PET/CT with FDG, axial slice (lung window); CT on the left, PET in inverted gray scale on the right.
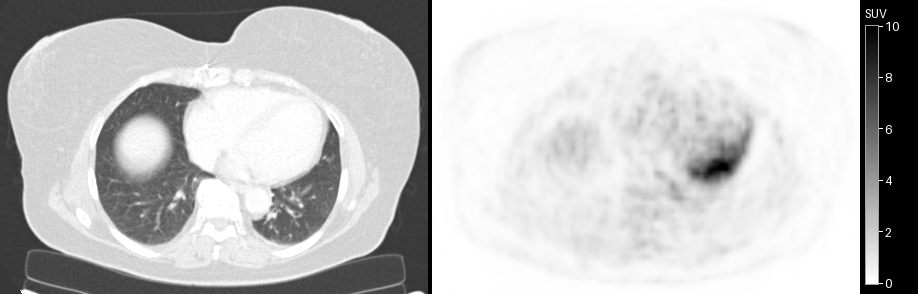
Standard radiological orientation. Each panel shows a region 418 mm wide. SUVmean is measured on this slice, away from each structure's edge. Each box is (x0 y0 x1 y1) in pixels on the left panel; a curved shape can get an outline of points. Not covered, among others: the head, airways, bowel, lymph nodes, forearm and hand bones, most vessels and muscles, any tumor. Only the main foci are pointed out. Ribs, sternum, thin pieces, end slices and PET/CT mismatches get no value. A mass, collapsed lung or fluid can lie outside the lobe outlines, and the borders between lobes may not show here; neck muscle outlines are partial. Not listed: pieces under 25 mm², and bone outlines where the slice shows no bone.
Lower chest and upper abdomen.
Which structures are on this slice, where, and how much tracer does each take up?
[{"structure": "liver", "location": "(125 125 161 158)"}, {"structure": "lower lobe of the left lung", "location": "(252 172 339 243)", "uptake": "mean SUV 0.8"}, {"structure": "lower lobe of the right lung", "location": "(95 141 211 245)", "uptake": "mean SUV 0.7"}, {"structure": "middle lobe of the right lung", "location": "(97 82 201 146)", "uptake": "mean SUV 0.5"}, {"structure": "upper lobe of the left lung", "location": "(309 121 341 178)", "uptake": "mean SUV 0.3"}, {"structure": "heart muscle", "location": "outline 291,96 305,96 318,107 322,118 321,138 312,160 304,169 290,177 271,180 263,177 260,170 287,167 308,148 316,123 311,107 299,101 288,104 262,128 246,135 241,144 237,141 237,133 252,116", "uptake": "mean SUV 4.1"}, {"structure": "left atrium", "location": "(223 149 259 174)", "uptake": "mean SUV 1.3"}, {"structure": "right atrium", "location": "(185 105 235 164)", "uptake": "mean SUV 1.2"}, {"structure": "left ventricle", "location": "(242 102 315 169)", "uptake": "mean SUV 2.9"}, {"structure": "right ventricle", "location": "(211 87 291 134)", "uptake": "mean SUV 1.5"}, {"structure": "aorta", "location": "(245 187 270 214)", "uptake": "mean SUV 1.8"}, {"structure": "IVC", "location": "(192 156 215 168)"}, {"structure": "left paraspinal muscles", "location": "(222 239 262 263)", "uptake": "mean SUV 0.8"}, {"structure": "right paraspinal muscles", "location": "(176 236 211 260)", "uptake": "mean SUV 1.2"}, {"structure": "right scapula", "location": "(77 209 89 225)"}, {"structure": "vertebrae (parts of three levels)", "location": "(202 183 236 201) and (203 204 236 218) and (203 227 236 240) and (214 246 219 257)"}, {"structure": "right ribs", "location": "(91 118 102 148) and (89 170 98 199) and (186 210 203 237) and outline 112,230 140,247 160,253 149,257 132,251 115,237"}, {"structure": "left ribs", "location": "(326 109 342 135) and (338 169 347 201) and (237 216 242 229) and outline 318,233 320,233 319,237 312,245 296,254 287,257 274,254 275,251 297,246"}]